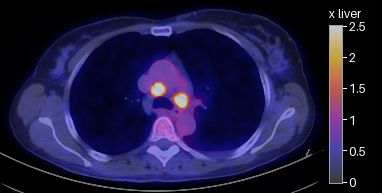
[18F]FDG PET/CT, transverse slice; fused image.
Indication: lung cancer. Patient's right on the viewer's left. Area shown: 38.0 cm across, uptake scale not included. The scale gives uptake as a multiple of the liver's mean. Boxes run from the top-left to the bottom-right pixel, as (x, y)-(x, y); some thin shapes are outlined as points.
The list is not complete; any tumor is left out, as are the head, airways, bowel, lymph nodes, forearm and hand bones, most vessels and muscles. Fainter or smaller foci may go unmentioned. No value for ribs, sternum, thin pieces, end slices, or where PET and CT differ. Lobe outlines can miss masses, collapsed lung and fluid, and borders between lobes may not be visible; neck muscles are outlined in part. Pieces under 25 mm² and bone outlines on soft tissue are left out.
The slice passes through the chest.
[{"structure": "left lower lobe", "location": "(184, 125)-(252, 151)", "uptake": "mean uptake 0.3 times the liver's"}, {"structure": "right lower lobe", "location": "(109, 135)-(147, 153)"}, {"structure": "left upper lobe", "location": "(171, 30)-(263, 131)", "uptake": "mean uptake 0.2 times the liver's"}, {"structure": "right upper lobe", "location": "(70, 32)-(173, 153)", "uptake": "mean uptake 0.2 times the liver's"}, {"structure": "aorta", "location": "(150, 59)-(176, 88) and (176, 113)-(196, 135)", "uptake": "mean uptake 0.8 times the liver's"}, {"structure": "left deep back muscles", "location": "(168, 155)-(197, 171)", "uptake": "mean uptake 0.4 times the liver's"}, {"structure": "right deep back muscles", "location": "(132, 155)-(160, 171)", "uptake": "mean uptake 0.4 times the liver's"}, {"structure": "left scapula", "location": "(252, 108)-(294, 152)"}, {"structure": "right scapula", "location": "outline (42, 117) (46, 117) (51, 121) (54, 133) (63, 145) (79, 154) (90, 164) (86, 165) (81, 157) (62, 146) (55, 138) (52, 129) (39, 120) (39, 118)"}, {"structure": "sternum", "location": "(151, 26)-(171, 35)"}, {"structure": "vertebrae (parts of two levels)", "location": "(151, 117)-(175, 141) and (147, 146)-(178, 164) and (169, 146)-(176, 150)", "uptake": "mean uptake 0.9 times the liver's"}, {"structure": "right ribs", "location": "(69, 56)-(85, 85) and (66, 115)-(77, 139) and (91, 151)-(108, 161)"}, {"structure": "left ribs", "location": "(222, 32)-(240, 44) and (260, 71)-(269, 103) and outline (257, 130) (260, 131) (254, 142) (243, 153) (231, 157) and (177, 140)-(190, 150)"}]
There is a focus of increased uptake in the chest, near the midline, next to the aorta (peak above 2.5 times the liver's mean, the top of the scale), at (150, 83)-(165, 96). There is a focus of increased uptake in the chest, left of the midline (peak above 2.5 times the liver's mean, the top of the scale), at (173, 92)-(188, 108).